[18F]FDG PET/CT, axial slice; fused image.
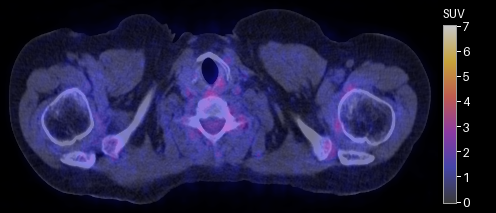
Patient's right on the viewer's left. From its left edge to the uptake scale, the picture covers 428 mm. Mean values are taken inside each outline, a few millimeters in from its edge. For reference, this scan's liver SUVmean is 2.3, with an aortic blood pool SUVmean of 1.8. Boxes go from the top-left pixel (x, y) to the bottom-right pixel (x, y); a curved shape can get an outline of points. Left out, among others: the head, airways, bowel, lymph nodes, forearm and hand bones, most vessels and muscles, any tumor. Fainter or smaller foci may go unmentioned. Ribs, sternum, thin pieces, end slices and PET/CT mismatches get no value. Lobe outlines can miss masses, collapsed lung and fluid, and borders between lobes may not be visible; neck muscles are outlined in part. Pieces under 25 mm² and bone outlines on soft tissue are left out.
Lower neck.
| Structure | Location | Uptake |
|---|---|---|
| right thyroid lobe | (180, 70) to (195, 94) | - |
| left deep back muscles (part) | (221, 132) to (248, 159) | SUVmean about 1.1 |
| right deep back muscles (part) | (176, 134) to (206, 157) | SUVmean about 1.2 |
| left clavicle | outline (296, 119) (321, 137) (330, 140) (331, 145) (324, 158) (320, 159) (313, 151) | SUVmean about 1.8 |
| right clavicle | outline (149, 92) (148, 106) (126, 143) (115, 155) (107, 153) (103, 148) (103, 139) (128, 128) | SUVmean about 1.8 |
| left humerus | (338, 88) to (394, 145) | SUVmean about 0.9 |
| right humerus | (41, 87) to (93, 146) | SUVmean about 0.8 |
| left scapula | (338, 149) to (372, 165) | SUVmean about 1.0 |
| right scapula | (62, 150) to (94, 168) | SUVmean about 1.4 |
| cervical vertebrae (parts of two levels) | (198, 95) to (226, 108) and outline (224, 108) (228, 108) (232, 117) (243, 115) (248, 121) (225, 130) (214, 142) (194, 125) (178, 121) (181, 117) (195, 117) (200, 109) (208, 115) (197, 118) (201, 128) (207, 134) (218, 134) (227, 120) (216, 114) | - |